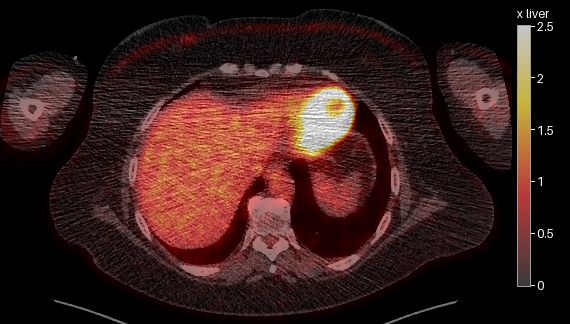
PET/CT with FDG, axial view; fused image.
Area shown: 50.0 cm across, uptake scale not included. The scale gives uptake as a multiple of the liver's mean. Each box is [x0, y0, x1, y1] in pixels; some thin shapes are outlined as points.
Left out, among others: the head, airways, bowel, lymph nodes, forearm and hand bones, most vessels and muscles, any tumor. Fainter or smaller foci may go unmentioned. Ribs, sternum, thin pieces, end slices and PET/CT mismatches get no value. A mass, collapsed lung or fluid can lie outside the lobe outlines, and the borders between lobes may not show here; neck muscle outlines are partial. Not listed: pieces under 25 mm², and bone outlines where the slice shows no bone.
Level of the lung bases and upper abdomen.
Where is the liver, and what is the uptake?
At [138, 92, 275, 246]; here 1.0 times the whole liver's mean.
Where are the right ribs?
At [141, 104, 160, 130] and [129, 159, 136, 183] and [135, 213, 150, 240] and [243, 230, 252, 247] and [183, 265, 217, 275].
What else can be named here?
Aorta: [270, 175, 295, 197]; mean uptake 0.8 times the liver's
Left upper lobe: [353, 101, 386, 145]
Left lower lobe: [290, 141, 390, 257]; mean uptake 0.2 times the liver's
Spleen: [318, 175, 358, 209]; mean uptake 0.7 times the liver's
Left deep back muscles: [277, 252, 317, 275]; mean uptake 0.3 times the liver's
Left ventricle: [324, 96, 340, 115]
Left humerus: [475, 88, 498, 109]; mean uptake 0.3 times the liver's
Right middle lobe: [173, 81, 198, 97]
Right deep back muscles: [224, 252, 267, 278]; mean uptake 0.3 times the liver's
Right ventricle: [277, 87, 323, 117]; mean uptake 1.4 times the liver's
Right lower lobe: outline 259,177 263,178 263,189 244,201 246,219 240,239 220,262 184,262 159,242 178,249 197,249 214,243 229,226 245,190; mean uptake 0.4 times the liver's
Myocardium: [303, 90, 350, 143]; above 2.5 times the liver's mean, the top of the scale
Vertebrae (parts of three levels): [263, 200, 283, 209] and [274, 238, 285, 246] and [254, 239, 264, 245] and [254, 244, 287, 259] and [271, 265, 274, 272]
Inferior vena cava: [239, 164, 258, 182]
Left ribs: [324, 71, 337, 78] and [378, 119, 391, 143] and [391, 168, 399, 194] and [372, 211, 390, 243] and [287, 230, 298, 247] and [328, 256, 357, 269]
Right humerus: [19, 98, 43, 119]; mean uptake 0.3 times the liver's
Sternum: [255, 70, 267, 75]